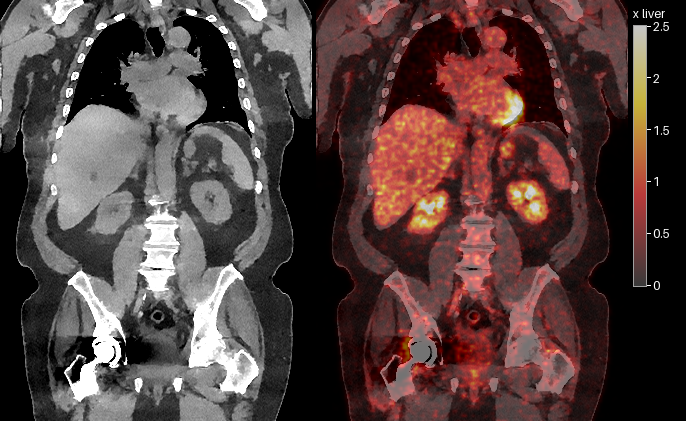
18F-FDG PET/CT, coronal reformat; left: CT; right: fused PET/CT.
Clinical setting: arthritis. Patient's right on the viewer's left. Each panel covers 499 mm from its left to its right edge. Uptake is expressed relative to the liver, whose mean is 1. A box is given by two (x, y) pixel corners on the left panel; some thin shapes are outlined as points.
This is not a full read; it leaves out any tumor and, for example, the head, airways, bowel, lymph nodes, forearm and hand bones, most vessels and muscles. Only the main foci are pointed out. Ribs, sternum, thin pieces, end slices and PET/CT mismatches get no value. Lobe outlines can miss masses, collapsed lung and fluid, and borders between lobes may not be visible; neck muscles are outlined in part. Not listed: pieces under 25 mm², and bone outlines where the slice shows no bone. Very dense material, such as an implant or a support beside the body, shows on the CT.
The plane lies in the middle of the trunk.
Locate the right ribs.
At (114, 14)-(123, 19) and (96, 24)-(105, 29) and (86, 37)-(92, 45) and (77, 54)-(83, 61) and (71, 72)-(78, 80) and (65, 89)-(72, 96) and (63, 105)-(68, 115) and (56, 126)-(62, 138) and (51, 154)-(55, 163) and (51, 185)-(56, 194).
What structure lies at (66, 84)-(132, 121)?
Right lower lobe, mean uptake 0.2 times the liver's.
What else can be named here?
Liver: (55, 104)-(140, 229); mean uptake on this slice 1.0 times the whole liver's mean
Left femur: (202, 340)-(257, 394); mean uptake 0.2 times the liver's
Right inferior pubic (ischiopubic) ramus: (135, 379)-(142, 391)
Left ilium and acetabulum: outline (230, 264) (243, 278) (242, 280) (238, 278) (229, 285) (217, 307) (215, 329) (221, 335) (220, 339) (222, 341) (218, 344) (207, 344) (204, 347) (203, 355) (208, 361) (206, 366) (188, 366) (194, 330) (194, 312) (197, 305) (210, 296) (216, 288) (216, 282) (221, 270); mean uptake 0.4 times the liver's
Right gluteus minimus: (77, 296)-(93, 336); mean uptake 0.3 times the liver's
Inferior vena cava: (135, 111)-(153, 134) and (138, 141)-(145, 158)
Left atrium: (136, 75)-(191, 114); mean uptake 0.9 times the liver's
Left lower lobe: (186, 89)-(249, 133); mean uptake 0.2 times the liver's
Right gluteus medius: (55, 290)-(76, 351); mean uptake 0.3 times the liver's
Right hip bone: outline (80, 270) (87, 277) (96, 298) (119, 322) (123, 340) (125, 341) (121, 346) (120, 355) (124, 359) (126, 356) (125, 364) (119, 361) (116, 366) (112, 364) (115, 355) (107, 348) (96, 348) (96, 345) (92, 344) (94, 327) (96, 326) (93, 312) (80, 292) (71, 284) (68, 284) (71, 277); mean uptake 0.4 times the liver's
Left inferior pubic (ischiopubic) ramus: (172, 377)-(181, 390)
Right humerus: (43, 2)-(53, 15)
Vertebrae (parts of five levels): (149, 0)-(160, 5) and (149, 200)-(161, 204) and (146, 214)-(175, 220) and (144, 225)-(178, 244) and (141, 247)-(175, 268) and (138, 270)-(171, 290); mean uptake 0.6 times the liver's
Pulmonary artery: (124, 61)-(168, 79) and (171, 52)-(189, 66); mean uptake 0.8 times the liver's
Right upper lobe: (77, 20)-(143, 83); mean uptake 0.2 times the liver's
Left ventricle: (180, 102)-(190, 114)
Myocardium: (175, 96)-(204, 123); mean uptake 2.2 times the liver's
Left adrenal gland: (183, 161)-(191, 175)
Right femur: (65, 341)-(113, 400); mean uptake 0.1 times the liver's
Left gluteus minimus: (216, 301)-(237, 348); mean uptake 0.3 times the liver's
Urinary bladder: (151, 335)-(174, 356); peak uptake 1.2 times the liver's mean
Left ribs: (186, 9)-(195, 14) and (205, 15)-(215, 20) and (219, 25)-(226, 33) and (228, 42)-(234, 49) and (233, 59)-(239, 66) and (238, 79)-(243, 88) and (244, 99)-(249, 109) and (247, 120)-(253, 131) and (255, 149)-(259, 156) and (255, 182)-(260, 194)
Left iliopsoas: (176, 214)-(218, 309); mean uptake 0.3 times the liver's
Right kidney: (93, 190)-(132, 233); mean uptake 1.7 times the liver's
Right adrenal gland: (129, 162)-(139, 179)
Spleen: outline (201, 125) (217, 127) (230, 136) (240, 147) (251, 166) (251, 188) (243, 188) (233, 179) (234, 167) (222, 160) (222, 141) (220, 139) (209, 133) (192, 134) (194, 129); mean uptake 0.7 times the liver's
Left upper lobe: (174, 15)-(237, 94); mean uptake 0.2 times the liver's
Right iliopsoas: (90, 222)-(144, 315); mean uptake 0.2 times the liver's
Right middle lobe: (93, 76)-(125, 90)
Aorta: (154, 134)-(173, 195) and (168, 27)-(190, 45); mean uptake 0.8 times the liver's
Left gluteus maximus: (235, 406)-(246, 420); mean uptake 0.2 times the liver's
Right scapula: (51, 0)-(81, 23); mean uptake 0.4 times the liver's
Portal and splenic vein: (208, 160)-(215, 165)
Left kidney: (190, 179)-(231, 223); mean uptake 1.6 times the liver's
Left iliac vein: (165, 291)-(172, 299)
Stomach: (183, 139)-(195, 155); mean uptake 1.2 times the liver's
Left gluteus medius: (228, 281)-(256, 345); mean uptake 0.3 times the liver's
Left scapula: (236, 0)-(267, 19); mean uptake 0.4 times the liver's
Right iliac vein: (133, 287)-(144, 311)
Increased uptake in or close to the left kidney lies at (197, 190)-(204, 196), (208, 185)-(220, 199) and (213, 202)-(223, 213); brightest of these: peak above 2.5 times the liver's mean, the top of the scale. On PET there is increased uptake at (103, 200)-(118, 213), (104, 219)-(110, 224) and (120, 196)-(127, 208), in or next to the right kidney (brightest of these: peak above 2.5 times the liver's mean, the top of the scale).